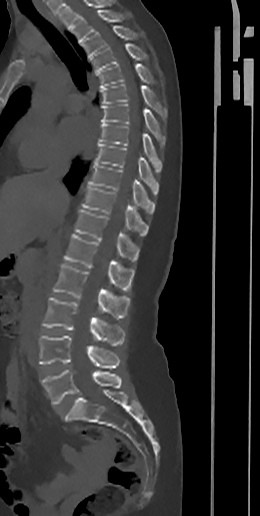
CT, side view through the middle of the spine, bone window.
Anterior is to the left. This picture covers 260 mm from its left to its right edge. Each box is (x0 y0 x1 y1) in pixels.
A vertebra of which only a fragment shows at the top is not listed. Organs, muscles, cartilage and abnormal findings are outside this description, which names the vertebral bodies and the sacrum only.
C7 at (50 0 60 9) (cut by the top edge). T1: (61 8 74 23). The T2 vertebra is at (73 18 90 37). T3: (83 34 103 53). T4 at (93 48 114 67). T5: (99 66 122 83). The T6 vertebra is at (104 84 127 101). The T7 vertebra is at (104 102 128 119). T8: (102 124 128 143). T9 at (99 144 125 164). The T10 vertebra is at (92 164 120 186). T11 at (86 186 114 209). T12: (76 210 106 235). The L1 vertebra is at (67 236 97 263). The L2 vertebra is at (55 264 86 295). The L3 vertebra is at (44 299 75 326). L4 at (41 336 69 363). The L5 vertebra is at (44 370 74 401). Sacrum and coccyx: (65 390 159 499).